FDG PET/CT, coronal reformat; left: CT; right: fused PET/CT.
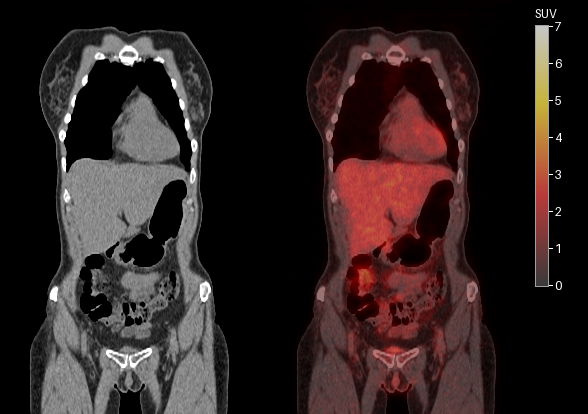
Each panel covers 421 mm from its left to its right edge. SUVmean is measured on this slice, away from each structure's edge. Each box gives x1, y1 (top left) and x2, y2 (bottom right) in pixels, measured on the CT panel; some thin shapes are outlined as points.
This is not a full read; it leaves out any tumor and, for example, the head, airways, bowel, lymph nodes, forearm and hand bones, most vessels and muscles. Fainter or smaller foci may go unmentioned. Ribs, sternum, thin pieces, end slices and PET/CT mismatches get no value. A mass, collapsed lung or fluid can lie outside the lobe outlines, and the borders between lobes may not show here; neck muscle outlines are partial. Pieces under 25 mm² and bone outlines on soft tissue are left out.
The plane lies in the front part of the trunk.
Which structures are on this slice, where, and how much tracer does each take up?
[{"structure": "urinary bladder", "location": "x1=120 y1=347 x2=135 y2=351"}, {"structure": "liver", "location": "x1=68 y1=157 x2=183 y2=254", "uptake": "SUVmean 2.4"}, {"structure": "right lower lobe", "location": "x1=67 y1=154 x2=78 y2=168"}, {"structure": "right middle lobe", "location": "x1=65 y1=105 x2=117 y2=158", "uptake": "SUVmean 0.4, well below the liver"}, {"structure": "left upper lobe", "location": "outline 146,62 161,66 169,81 169,87 177,99 177,106 183,120 183,132 188,140 190,150 188,166 180,158 180,142 170,124 158,110 152,97 144,93 137,83 133,69 139,64 144,66", "uptake": "SUVmean 0.4, well below the liver"}, {"structure": "right upper lobe", "location": "x1=76 y1=62 x2=134 y2=110", "uptake": "SUVmean 0.5, well below the liver"}, {"structure": "stomach", "location": "x1=121 y1=178 x2=186 y2=263", "uptake": "SUVmean 0.4, well below the liver"}, {"structure": "myocardium", "location": "x1=156 y1=127 x2=180 y2=156"}, {"structure": "left ventricle", "location": "x1=163 y1=137 x2=176 y2=154", "uptake": "SUVmean 1.9, below the liver"}, {"structure": "right ventricle", "location": "x1=121 y1=97 x2=165 y2=160", "uptake": "SUVmean 1.6, below the liver"}, {"structure": "left external iliac or femoral artery", "location": "x1=170 y1=328 x2=177 y2=351"}, {"structure": "right external iliac or femoral artery", "location": "x1=81 y1=332 x2=85 y2=353"}, {"structure": "left femoral vein", "location": "x1=168 y1=341 x2=172 y2=351"}, {"structure": "left iliopsoas", "location": "x1=179 y1=300 x2=197 y2=349", "uptake": "SUVmean 0.6"}, {"structure": "right iliopsoas", "location": "x1=62 y1=318 x2=78 y2=346", "uptake": "SUVmean 0.5"}, {"structure": "left pubic bone", "location": "x1=129 y1=348 x2=151 y2=368", "uptake": "SUVmean 1.3"}, {"structure": "left ilium", "location": "x1=200 y1=281 x2=209 y2=301", "uptake": "SUVmean 0.8"}, {"structure": "right pubic bone", "location": "x1=106 y1=350 x2=127 y2=368", "uptake": "SUVmean 1.4"}, {"structure": "right ilium", "location": "x1=49 y1=287 x2=57 y2=301"}, {"structure": "sternum", "location": "x1=118 y1=45 x2=137 y2=65"}, {"structure": "right ribs", "location": "x1=95 y1=54 x2=100 y2=59 and x1=83 y1=77 x2=87 y2=85 and x1=72 y1=96 x2=75 y2=106 and x1=65 y1=114 x2=70 y2=123 and x1=60 y1=131 x2=64 y2=141 and x1=62 y1=157 x2=65 y2=169 and x1=63 y1=189 x2=68 y2=199"}, {"structure": "left ribs", "location": "x1=156 y1=58 x2=162 y2=63 and x1=170 y1=81 x2=174 y2=89 and x1=179 y1=99 x2=183 y2=110 and x1=184 y1=120 x2=188 y2=130 and x1=191 y1=140 x2=195 y2=151 and x1=190 y1=169 x2=194 y2=183"}]